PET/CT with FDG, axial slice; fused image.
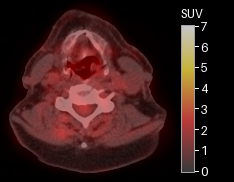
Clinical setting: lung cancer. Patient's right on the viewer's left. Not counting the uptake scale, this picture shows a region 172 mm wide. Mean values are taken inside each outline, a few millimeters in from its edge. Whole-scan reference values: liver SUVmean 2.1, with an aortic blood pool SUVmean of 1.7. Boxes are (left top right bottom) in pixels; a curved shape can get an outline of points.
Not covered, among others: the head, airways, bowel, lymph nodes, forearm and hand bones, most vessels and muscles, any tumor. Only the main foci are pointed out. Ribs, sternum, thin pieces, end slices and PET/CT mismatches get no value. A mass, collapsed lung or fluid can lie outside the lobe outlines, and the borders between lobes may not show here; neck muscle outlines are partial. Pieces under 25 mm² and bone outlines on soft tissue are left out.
The slice passes through the middle of the neck.
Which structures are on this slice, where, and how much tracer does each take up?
[{"structure": "cervical vertebrae (parts of two levels)", "location": "(75 85 88 90) and (55 88 114 125)", "uptake": "SUVmean about 1.5"}]